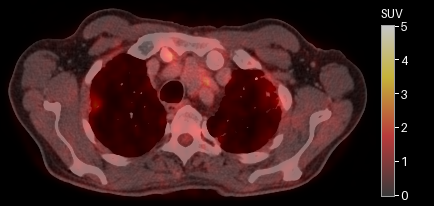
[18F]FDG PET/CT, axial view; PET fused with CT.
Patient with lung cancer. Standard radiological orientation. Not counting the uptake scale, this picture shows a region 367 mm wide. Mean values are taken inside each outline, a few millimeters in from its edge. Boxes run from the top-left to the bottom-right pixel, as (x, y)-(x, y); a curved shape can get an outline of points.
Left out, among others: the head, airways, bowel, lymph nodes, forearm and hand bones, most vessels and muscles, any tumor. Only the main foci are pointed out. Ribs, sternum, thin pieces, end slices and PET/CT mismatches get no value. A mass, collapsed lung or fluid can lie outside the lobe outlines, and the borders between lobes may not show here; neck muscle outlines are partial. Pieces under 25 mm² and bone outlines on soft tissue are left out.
The slice passes through the chest.
Left upper lobe, (212, 70)-(279, 152), SUVmean about 0.7. Right upper lobe (89, 54)-(165, 155): SUVmean about 0.7. The left deep back muscles are at (189, 154)-(219, 172), SUVmean about 0.7. Right deep back muscles (148, 154)-(181, 175): SUVmean about 0.6. Left clavicle (206, 50)-(224, 69): SUVmean about 1.1. The right clavicle is at (160, 48)-(172, 60). Left scapula, outline (324, 109) (330, 115) (315, 127) (312, 140) (298, 160) (300, 174) (297, 178) (284, 179) (278, 171) (250, 180) (253, 172) (292, 157) (309, 137) (311, 115), SUVmean about 0.7. Right scapula, outline (45, 101) (60, 105) (60, 134) (81, 161) (102, 171) (105, 182) (93, 173) (79, 175) (71, 169) (71, 152) (58, 136) (55, 114) (44, 107), SUVmean about 0.8. The sternum is at (162, 32)-(219, 56). Vertebrae (parts of two levels), (180, 105)-(201, 118) and outline (179, 113) (183, 121) (198, 124) (199, 135) (214, 148) (216, 155) (195, 150) (183, 161) (173, 150) (160, 149) (171, 140) (171, 124), SUVmean about 1.0. The right ribs are at (128, 46)-(146, 58) and (86, 62)-(101, 83) and (83, 121)-(94, 143) and (166, 125)-(169, 135) and (103, 154)-(128, 164). Left ribs: (234, 50)-(261, 69) and (279, 85)-(290, 109) and (202, 123)-(221, 151) and (271, 136)-(281, 147) and (240, 153)-(265, 163).